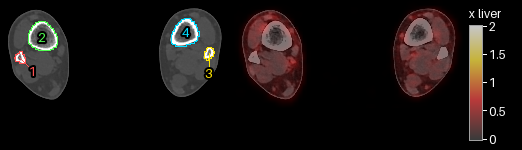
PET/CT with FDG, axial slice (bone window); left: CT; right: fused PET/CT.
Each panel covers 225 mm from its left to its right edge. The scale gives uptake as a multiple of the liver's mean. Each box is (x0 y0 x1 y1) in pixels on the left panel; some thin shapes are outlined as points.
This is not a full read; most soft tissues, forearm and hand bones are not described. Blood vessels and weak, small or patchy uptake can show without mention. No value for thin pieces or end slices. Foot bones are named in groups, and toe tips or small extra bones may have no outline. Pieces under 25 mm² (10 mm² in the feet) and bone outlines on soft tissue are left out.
The slice passes through the lower legs.
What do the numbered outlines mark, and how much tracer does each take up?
1: right fibula
2: right tibia, mean uptake 0.1 times the liver's
3: left fibula
4: left tibia, mean uptake 0.1 times the liver's